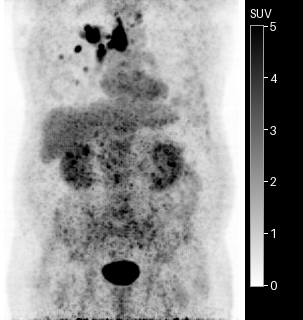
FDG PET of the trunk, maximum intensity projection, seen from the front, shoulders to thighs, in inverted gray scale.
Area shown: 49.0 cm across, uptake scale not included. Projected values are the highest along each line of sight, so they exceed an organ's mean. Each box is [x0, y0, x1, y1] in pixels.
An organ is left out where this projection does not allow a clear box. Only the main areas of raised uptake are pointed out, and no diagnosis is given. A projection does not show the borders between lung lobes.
Heart, [98, 62, 172, 114], peak SUV 4.0 in this picture. Liver [36, 101, 166, 171]: projected value about SUV 2.9. Left kidney [146, 137, 187, 198]: peak over SUV 5, where the scale ends. Right kidney [56, 139, 98, 195]: peak over SUV 5, where the scale ends. Urinary bladder, [100, 257, 141, 290], peak over SUV 5, where the scale ends.
Increased uptake in the chest covers [95, 16, 129, 63] (peak over SUV 5, where the scale ends). There is a focus of increased uptake in the chest, right of the midline (peak over SUV 5, where the scale ends), at [73, 44, 82, 53]. There is a focus of increased uptake in the chest, left of the midline (peak SUV 4.5 in this picture), at [134, 11, 142, 20].